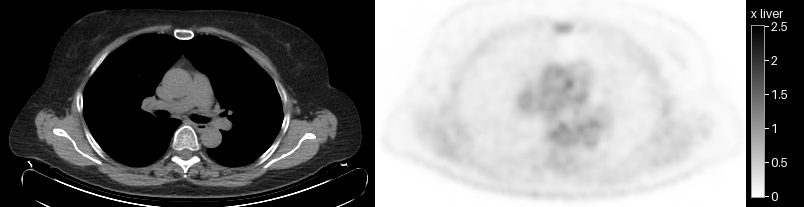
[18F]FDG PET/CT, axial slice; left: CT; right: PET, darker meaning more uptake.
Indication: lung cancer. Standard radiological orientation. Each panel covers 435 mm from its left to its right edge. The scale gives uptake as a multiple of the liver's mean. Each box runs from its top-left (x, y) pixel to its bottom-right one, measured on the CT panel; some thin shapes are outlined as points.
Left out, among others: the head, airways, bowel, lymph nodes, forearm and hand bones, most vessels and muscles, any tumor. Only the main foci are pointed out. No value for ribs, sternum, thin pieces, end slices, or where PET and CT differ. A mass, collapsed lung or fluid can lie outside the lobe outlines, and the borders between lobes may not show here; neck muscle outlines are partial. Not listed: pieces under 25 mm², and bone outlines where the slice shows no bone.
Chest.
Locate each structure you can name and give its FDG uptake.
On this slice:
- Left lower lobe: (207, 130) to (274, 166); mean uptake 0.2 times the liver's
- Right lower lobe: (92, 116) to (180, 166); mean uptake 0.3 times the liver's
- Left upper lobe: (183, 36) to (282, 137); mean uptake 0.2 times the liver's
- Right upper lobe: (83, 34) to (182, 130); mean uptake 0.2 times the liver's
- Aorta: (163, 68) to (189, 96) and (201, 127) to (221, 148); mean uptake 0.7 times the liver's
- Pulmonary artery: outline (196, 75) (206, 79) (211, 94) (210, 107) (218, 118) (228, 122) (226, 128) (216, 126) (213, 119) (196, 106) (181, 111) (157, 106) (159, 103) (168, 104) (184, 98); mean uptake 0.7 times the liver's
- Left deep back muscles: (189, 164) to (215, 178); mean uptake 0.5 times the liver's
- Right deep back muscles: (156, 163) to (181, 176); mean uptake 0.4 times the liver's
- Left scapula: (265, 133) to (314, 166)
- Right scapula: (54, 129) to (100, 163)
- Sternum: (174, 30) to (193, 39)
- Vertebra: (173, 126) to (197, 150) and (172, 157) to (198, 171); mean uptake 0.8 times the liver's
- Right ribs: (90, 56) to (104, 74) and (77, 95) to (82, 112) and (87, 133) to (104, 158)
- Left ribs: (276, 84) to (285, 101) and (282, 116) to (288, 132) and (259, 144) to (277, 163)